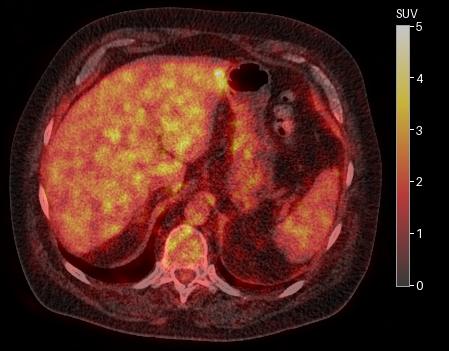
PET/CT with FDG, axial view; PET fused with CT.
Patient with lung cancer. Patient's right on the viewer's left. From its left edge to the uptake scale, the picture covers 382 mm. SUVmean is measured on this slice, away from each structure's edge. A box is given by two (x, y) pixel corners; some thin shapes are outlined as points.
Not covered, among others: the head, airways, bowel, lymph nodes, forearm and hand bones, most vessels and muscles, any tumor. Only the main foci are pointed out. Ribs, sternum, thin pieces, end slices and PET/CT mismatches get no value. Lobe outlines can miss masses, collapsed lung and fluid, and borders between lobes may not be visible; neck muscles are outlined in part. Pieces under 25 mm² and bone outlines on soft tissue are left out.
Lower chest and upper abdomen.
Outlined structures:
- Right adrenal: (135, 203)-(145, 219)
- Liver: (47, 55)-(229, 251); mean SUV 2.4
- Lower lobe of the left lung: (218, 261)-(248, 285)
- Lower lobe of the right lung: outline (163, 214) (152, 238) (154, 259) (139, 279) (115, 282) (98, 279) (64, 256) (63, 252) (101, 271) (119, 269) (136, 261) (146, 251)
- Spleen: (272, 169)-(339, 262); mean SUV 2.0, below the liver
- Stomach with its contents: (223, 60)-(276, 208); mean SUV 1.4; in or next to it: peak above the display maximum of SUV 5
- Aorta: (184, 200)-(209, 225); mean SUV 2.1, similar to the liver
- IVC: (150, 175)-(169, 188)
- Portal or splenic vein: (152, 126)-(159, 137)
- Left paraspinal muscles: (190, 292)-(246, 323); mean SUV 0.5
- Right paraspinal muscles: (110, 289)-(174, 317); mean SUV 0.7
- Vertebrae (parts of two levels): (152, 224)-(216, 293) and (177, 286)-(191, 303); mean SUV 2.4
- Right ribs: (44, 118)-(52, 142) and (40, 184)-(48, 216) and (64, 261)-(88, 282) and (132, 263)-(161, 288)
- Left ribs: (347, 161)-(353, 183) and (327, 223)-(340, 248) and outline (210, 265) (220, 280) (239, 291) (242, 296) (227, 293) (216, 286) (207, 274) and (281, 280)-(303, 296)